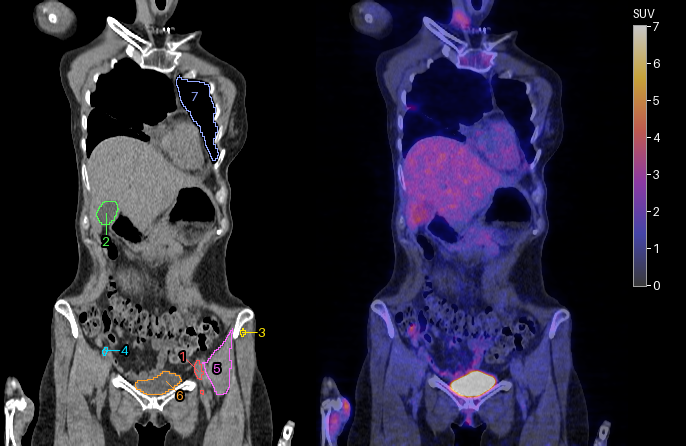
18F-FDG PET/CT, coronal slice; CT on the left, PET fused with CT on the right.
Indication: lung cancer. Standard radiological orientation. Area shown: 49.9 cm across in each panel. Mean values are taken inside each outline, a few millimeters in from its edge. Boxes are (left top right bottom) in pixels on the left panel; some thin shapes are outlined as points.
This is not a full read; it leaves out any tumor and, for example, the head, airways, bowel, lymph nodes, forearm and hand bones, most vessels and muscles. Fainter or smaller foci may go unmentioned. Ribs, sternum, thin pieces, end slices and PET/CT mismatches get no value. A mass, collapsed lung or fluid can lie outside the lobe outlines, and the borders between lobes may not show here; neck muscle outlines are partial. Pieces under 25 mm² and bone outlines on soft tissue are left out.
The plane lies in the front part of the trunk.
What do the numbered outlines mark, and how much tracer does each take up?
1: left iliac or femoral vein, SUVmean about 1.2, below the liver
2: gallbladder, SUVmean about 2.9, above the liver
3: left gluteus minimus
4: right external iliac artery
5: left iliopsoas, SUVmean about 1.0
6: urinary bladder, peak over SUV 7, where the scale ends
7: left upper lobe, SUVmean about 0.4, well below the liver
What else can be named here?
Liver: (87 137 195 233); SUVmean about 2.5
Right lower lobe: (86 131 109 155)
Right middle lobe: (87 107 162 140); SUVmean about 0.7, well below the liver
Right upper lobe: (90 58 173 117); SUVmean about 0.6, well below the liver
Stomach: (162 186 215 243) and (112 216 149 246); SUVmean about 0.6, well below the liver
Left thyroid lobe: (165 2 168 8)
Right thyroid lobe: (152 0 157 12)
Right atrium: (155 124 162 130)
Right ventricle: (161 120 203 168); SUVmean about 1.9, below the liver
Right external iliac or femoral vein: (105 352 111 370)
Left gluteus medius: (246 341 248 349)
Right gluteus medius: (55 330 62 349)
Right gluteus minimus: (61 315 71 353); SUVmean about 1.0
Right iliopsoas: (77 335 105 394); SUVmean about 1.1
Left pubic bone: outline 185,380 195,382 194,387 192,389 183,389 180,393 175,394 168,399 161,409 153,408 155,397 167,394; SUVmean about 1.6
Left ilium: (232 307 252 338); SUVmean about 1.4
Right pubic bone: outline 117,375 126,380 141,394 147,395 152,401 151,408 143,409 141,403 126,389 119,385 117,387 113,385 112,379; SUVmean about 1.9
Right ilium: outline 57,300 65,300 67,302 76,324 76,338 72,333 69,320 64,314 56,310 55,304; SUVmean about 1.4
Left clavicle: (168 43 176 51)
Right clavicle: outline 108,17 112,17 131,34 149,43 150,48 148,51 141,53 138,48 112,29 107,20; SUVmean about 1.3
Right humerus: (49 13 55 21)
Sternum: (142 49 175 72)
Right ribs: (126 45 132 55) and (110 58 116 66) and (94 73 96 81) and (85 90 89 102) and (82 116 85 128) and (82 139 84 149) and (82 163 88 188)
Left ribs: (190 71 195 78) and (211 82 213 93) and (214 105 219 119) and (216 127 221 140) and (214 148 224 166)